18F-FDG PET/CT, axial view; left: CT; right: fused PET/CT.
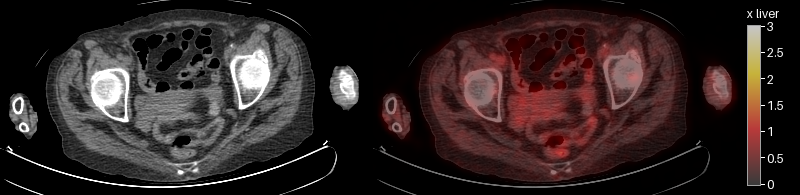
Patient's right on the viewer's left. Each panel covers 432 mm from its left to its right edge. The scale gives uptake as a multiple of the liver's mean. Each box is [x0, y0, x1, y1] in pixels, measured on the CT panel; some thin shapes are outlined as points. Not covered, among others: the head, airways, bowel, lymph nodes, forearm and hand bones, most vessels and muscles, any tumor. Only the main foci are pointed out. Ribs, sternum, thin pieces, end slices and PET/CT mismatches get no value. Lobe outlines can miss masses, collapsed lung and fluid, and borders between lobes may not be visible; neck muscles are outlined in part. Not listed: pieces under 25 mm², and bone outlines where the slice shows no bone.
Pelvis.
The left external iliac or femoral artery is at [230, 43, 236, 49]. Right external iliac or femoral artery: [116, 54, 122, 59]. Left external iliac or femoral vein: [224, 48, 231, 60]. Right external iliac or femoral vein at [123, 57, 131, 65]. Left gluteus maximus outline 297,87 300,90 299,103 290,121 241,153 229,158 221,157 221,153 229,145 280,108: about 0.3 x liver. Right gluteus maximus outline 66,115 126,146 148,152 162,161 166,170 140,166 88,148 71,131: about 0.3 x liver. Left gluteus medius, [273, 42, 298, 105], about 0.3 x liver. Right gluteus medius [57, 66, 83, 117]: about 0.3 x liver. Left gluteus minimus, [265, 42, 285, 96], about 0.3 x liver. Right gluteus minimus: outline 78,66 81,70 83,85 98,111 88,106 74,85 75,71. The left iliopsoas muscle is at [236, 31, 264, 54], about 0.3 x liver. Right iliopsoas muscle, [90, 48, 121, 67], about 0.4 x liver. Left iliac bone and acetabulum [231, 49, 269, 108]: about 0.3 x liver. The right iliac bone and acetabulum are at [92, 68, 128, 121], about 0.3 x liver. Coccyx or lowest sacrum at outline 203,158 208,158 198,163 200,164 197,165 196,171 186,169 182,173 178,173 173,165 165,163 162,160 166,159 172,163 191,163. Right femur at [99, 79, 115, 100].